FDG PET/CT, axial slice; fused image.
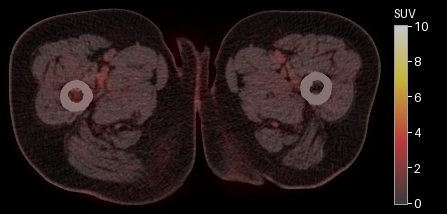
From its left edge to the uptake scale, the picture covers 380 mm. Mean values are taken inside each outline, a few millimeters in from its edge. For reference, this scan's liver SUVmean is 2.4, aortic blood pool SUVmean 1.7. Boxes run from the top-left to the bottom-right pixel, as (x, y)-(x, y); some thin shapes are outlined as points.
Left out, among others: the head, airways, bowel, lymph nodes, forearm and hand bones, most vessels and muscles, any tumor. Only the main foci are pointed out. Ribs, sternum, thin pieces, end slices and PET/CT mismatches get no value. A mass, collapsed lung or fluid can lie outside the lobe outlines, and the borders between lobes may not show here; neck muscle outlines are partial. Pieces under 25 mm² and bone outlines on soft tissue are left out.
Upper thighs.
[{"structure": "left gluteus maximus", "location": "(296, 135)-(315, 159)"}, {"structure": "right gluteus maximus", "location": "(67, 131)-(135, 178)", "uptake": "SUVmean 0.5"}, {"structure": "left femur", "location": "(300, 71)-(331, 104)", "uptake": "SUVmean 0.5"}, {"structure": "right femur", "location": "(60, 79)-(92, 111)", "uptake": "SUVmean 0.9"}]